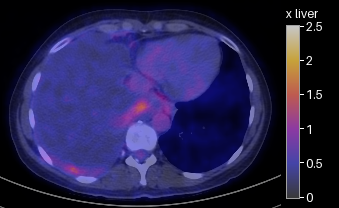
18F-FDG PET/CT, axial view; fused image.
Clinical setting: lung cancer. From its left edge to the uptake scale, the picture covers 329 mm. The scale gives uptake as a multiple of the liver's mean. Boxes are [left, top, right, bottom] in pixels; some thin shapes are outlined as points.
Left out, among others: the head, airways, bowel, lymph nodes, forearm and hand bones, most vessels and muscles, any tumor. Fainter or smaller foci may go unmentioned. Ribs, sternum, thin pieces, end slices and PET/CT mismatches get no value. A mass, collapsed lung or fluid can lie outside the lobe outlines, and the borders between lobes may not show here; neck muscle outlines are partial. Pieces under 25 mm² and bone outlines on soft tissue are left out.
Thoracic level.
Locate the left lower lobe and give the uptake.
At [160, 71, 250, 172]; mean uptake 0.3 times the liver's.
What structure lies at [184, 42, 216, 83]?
Left ventricle, mean uptake 0.4 times the liver's.
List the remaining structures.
Left upper lobe: [220, 43, 242, 76]
Aorta: [151, 114, 170, 131]; mean uptake 0.8 times the liver's
Right ventricle: [144, 34, 202, 74]; mean uptake 0.6 times the liver's
Right atrium: [140, 60, 160, 78]
Myocardium: outline 203,37 212,38 217,43 221,54 219,69 203,92 194,96 179,94 171,85 171,74 187,51
Left ribs: [222, 37, 239, 52] and [246, 76, 252, 91] and [249, 107, 253, 124] and [228, 147, 241, 164] and [183, 173, 201, 178]
Inferior vena cava: [130, 74, 150, 92]; mean uptake 0.7 times the liver's
Right ribs: [50, 38, 68, 53] and [32, 74, 39, 91] and [29, 110, 34, 128] and [38, 147, 51, 165] and [77, 177, 95, 182]
Right deep back muscles: [103, 167, 138, 187]; mean uptake 0.3 times the liver's
Left deep back muscles: [147, 166, 183, 187]; mean uptake 0.2 times the liver's
Vertebrae (parts of two levels): [126, 123, 155, 150] and [147, 156, 154, 160] and [127, 157, 133, 161] and [126, 160, 155, 184]
There is a focus of increased uptake in the chest, near the midline (peak uptake 1.5 times the liver's mean), at [138, 104, 144, 108].